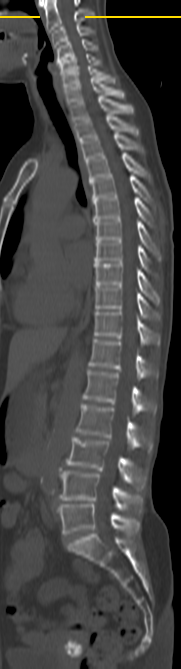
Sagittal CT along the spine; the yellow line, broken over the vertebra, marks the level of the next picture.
The line runs through the body of C2.
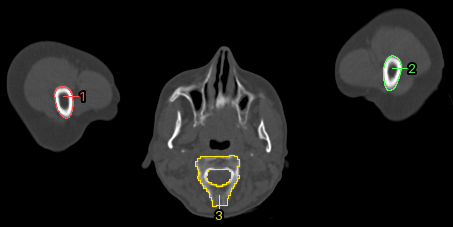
CT, axial slice, bone window.
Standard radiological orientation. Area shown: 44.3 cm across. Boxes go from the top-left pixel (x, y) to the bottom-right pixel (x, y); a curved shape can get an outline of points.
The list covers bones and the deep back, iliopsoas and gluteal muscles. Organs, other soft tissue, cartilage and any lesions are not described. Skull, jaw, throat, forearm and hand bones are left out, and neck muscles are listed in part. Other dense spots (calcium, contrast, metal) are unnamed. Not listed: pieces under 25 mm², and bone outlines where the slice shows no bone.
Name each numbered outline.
1: right humerus
2: left humerus
3: C2 vertebra